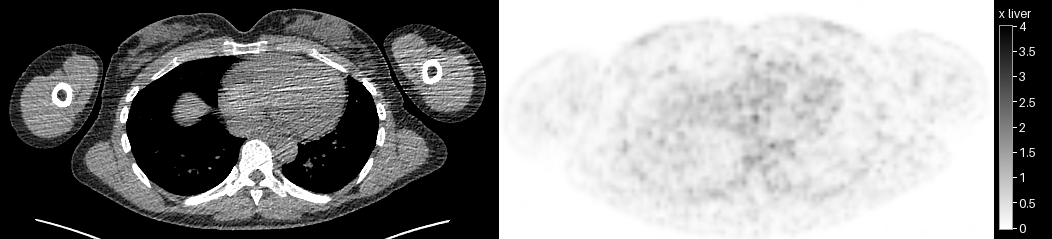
PET/CT with FDG, axial view; left: CT; right: PET, darker meaning more uptake.
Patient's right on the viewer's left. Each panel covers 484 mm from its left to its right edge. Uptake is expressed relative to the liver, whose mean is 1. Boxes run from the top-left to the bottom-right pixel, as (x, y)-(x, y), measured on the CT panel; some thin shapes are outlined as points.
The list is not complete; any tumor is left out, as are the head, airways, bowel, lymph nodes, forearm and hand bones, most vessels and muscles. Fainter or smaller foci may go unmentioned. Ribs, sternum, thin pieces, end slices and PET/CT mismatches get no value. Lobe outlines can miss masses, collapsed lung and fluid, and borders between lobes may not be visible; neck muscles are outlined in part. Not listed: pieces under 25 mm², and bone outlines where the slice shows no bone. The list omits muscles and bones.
Thoracic level.
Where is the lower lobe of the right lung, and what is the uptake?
At (127, 97)-(244, 195); about 0.4 x liver.
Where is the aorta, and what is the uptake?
At (275, 140)-(298, 164); about 0.8 x liver.
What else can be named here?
Heart muscle: outline (316, 63) (338, 71) (344, 80) (346, 97) (340, 117) (331, 130) (317, 137) (301, 137) (291, 133) (279, 121) (275, 102) (291, 78); about 0.6 x liver
Right atrium: (221, 85)-(266, 128); about 0.9 x liver
Upper lobe of the left lung: (340, 77)-(377, 123); about 0.2 x liver
Lower lobe of the left lung: (283, 119)-(377, 193); about 0.3 x liver
Middle lobe of the right lung: (131, 56)-(235, 109); about 0.3 x liver
Right ventricle: (236, 55)-(315, 105); about 0.8 x liver
Left ventricle: (285, 71)-(337, 130); about 0.8 x liver
IVC: (228, 120)-(251, 136)